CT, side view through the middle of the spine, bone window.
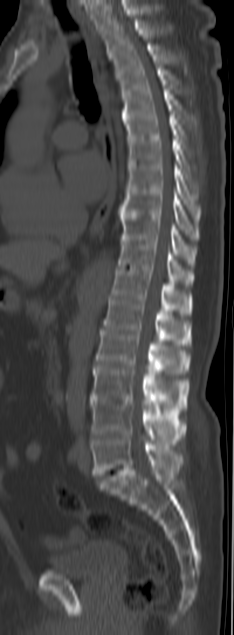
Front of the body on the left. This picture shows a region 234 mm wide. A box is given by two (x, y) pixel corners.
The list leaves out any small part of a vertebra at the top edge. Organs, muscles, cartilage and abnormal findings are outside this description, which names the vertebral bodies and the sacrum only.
The vertebral bodies shown are:
C7: (84, 0)-(95, 9) (cut by the top edge)
T1: (94, 5)-(115, 29)
T2: (104, 25)-(127, 49)
T3: (113, 49)-(138, 69)
T4: (119, 70)-(148, 94)
T5: (123, 90)-(153, 119)
T6: (126, 120)-(158, 139)
T7: (129, 140)-(160, 164)
T8: (129, 165)-(162, 189)
T9: (125, 193)-(162, 214)
T10: (123, 215)-(159, 239)
T11: (119, 245)-(155, 269)
T12: (112, 270)-(149, 299)
L1: (104, 305)-(143, 329)
L2: (96, 335)-(138, 364)
L3: (92, 370)-(132, 399)
L4: (91, 405)-(131, 434)
L5: (91, 440)-(130, 474)
Sacrum and coccyx: (101, 465)-(200, 614)